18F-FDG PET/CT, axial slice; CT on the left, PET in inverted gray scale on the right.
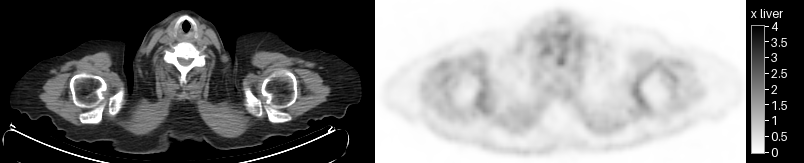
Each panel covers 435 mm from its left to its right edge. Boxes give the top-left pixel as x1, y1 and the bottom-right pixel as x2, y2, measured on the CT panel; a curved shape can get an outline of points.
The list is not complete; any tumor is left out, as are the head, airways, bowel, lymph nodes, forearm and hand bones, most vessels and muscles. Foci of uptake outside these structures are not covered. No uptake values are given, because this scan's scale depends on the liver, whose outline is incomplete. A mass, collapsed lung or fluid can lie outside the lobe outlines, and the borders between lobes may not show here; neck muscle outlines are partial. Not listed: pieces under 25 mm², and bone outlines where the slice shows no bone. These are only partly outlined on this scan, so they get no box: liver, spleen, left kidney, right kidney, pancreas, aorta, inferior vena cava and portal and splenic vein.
The slice passes through the middle of the neck.
Right thyroid lobe: x1=168 y1=29 x2=172 y2=36. Left deep back muscles (part): x1=189 y1=83 x2=198 y2=92. Right deep back muscles (part) at x1=163 y1=81 x2=174 y2=93. Left clavicle at x1=246 y1=92 x2=261 y2=114. Right clavicle: x1=109 y1=93 x2=121 y2=113. The left humerus is at x1=262 y1=71 x2=296 y2=108. The right humerus is at x1=70 y1=73 x2=105 y2=108. Left scapula at x1=263 y1=101 x2=289 y2=121. The right scapula is at x1=80 y1=99 x2=106 y2=122. Cervical vertebra at x1=165 y1=44 x2=204 y2=82.